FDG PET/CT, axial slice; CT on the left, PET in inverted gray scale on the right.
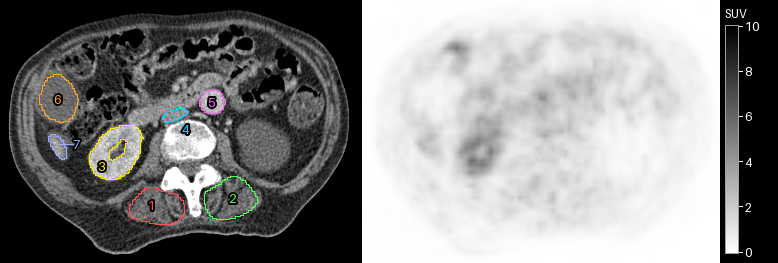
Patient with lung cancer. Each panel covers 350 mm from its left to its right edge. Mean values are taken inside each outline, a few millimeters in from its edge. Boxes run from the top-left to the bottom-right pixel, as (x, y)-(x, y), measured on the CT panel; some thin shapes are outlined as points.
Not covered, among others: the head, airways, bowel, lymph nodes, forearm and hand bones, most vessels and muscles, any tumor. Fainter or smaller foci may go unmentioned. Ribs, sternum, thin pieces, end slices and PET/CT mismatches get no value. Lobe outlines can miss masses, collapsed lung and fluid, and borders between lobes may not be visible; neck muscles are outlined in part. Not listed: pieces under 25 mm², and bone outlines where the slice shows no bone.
Abdomen.
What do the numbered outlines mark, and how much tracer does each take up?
1: right deep back muscles, SUVmean 1.2
2: left deep back muscles, SUVmean 1.2
3: right kidney, SUVmean 3.6
4: inferior vena cava
5: aorta, SUVmean 2.2
6: gallbladder, SUVmean 0.8
7: liver
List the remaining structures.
Left psoas: (218, 134)-(229, 158)
Right psoas: (142, 136)-(158, 170); SUVmean 1.3
Vertebrae (parts of two levels): (164, 120)-(215, 158) and (202, 165)-(220, 179) and (161, 168)-(178, 189) and (172, 171)-(212, 216); SUVmean 1.9
Increased uptake in or close to the right kidney lies at (103, 137)-(121, 149), (106, 157)-(124, 166) and (126, 147)-(130, 155); highest among them: peak SUV 5.5 in this picture.